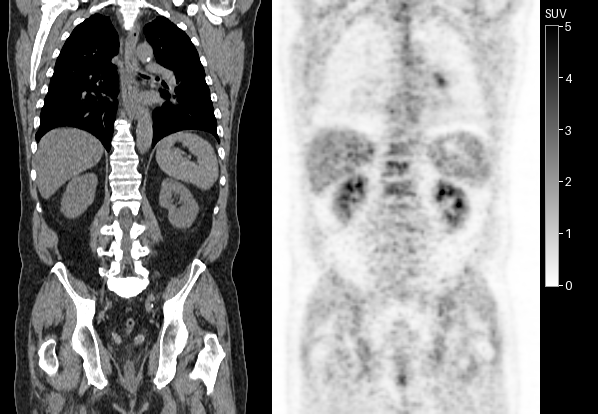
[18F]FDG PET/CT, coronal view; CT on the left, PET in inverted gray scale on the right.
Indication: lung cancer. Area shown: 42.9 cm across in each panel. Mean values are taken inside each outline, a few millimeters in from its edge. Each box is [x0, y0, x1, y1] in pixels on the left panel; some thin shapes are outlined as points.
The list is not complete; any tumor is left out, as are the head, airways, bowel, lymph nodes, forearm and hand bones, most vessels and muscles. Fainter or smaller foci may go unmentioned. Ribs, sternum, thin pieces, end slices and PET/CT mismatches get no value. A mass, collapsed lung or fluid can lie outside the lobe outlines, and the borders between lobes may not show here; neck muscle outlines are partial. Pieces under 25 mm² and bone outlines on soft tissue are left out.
The plane lies in the back part of the trunk.
Structures:
- Left kidney: [159, 178, 197, 228]; SUVmean about 2.8, above the liver
- Right kidney: [60, 172, 96, 216]; SUVmean about 2.8, above the liver
- Liver: [35, 127, 102, 198]; SUVmean about 1.9
- Left lower lobe: [152, 58, 218, 147]; SUVmean about 0.5, well below the liver
- Right lower lobe: [36, 60, 117, 151]; SUVmean about 0.5, well below the liver
- Left upper lobe: [144, 17, 197, 68]; SUVmean about 0.4, well below the liver
- Right upper lobe: [57, 13, 117, 66]; SUVmean about 0.5, well below the liver
- Spleen: [155, 131, 217, 188]; SUVmean about 1.7, similar to the liver
- Left atrium: [132, 97, 136, 102]
- Aorta: [136, 109, 151, 153] and [136, 45, 151, 63]; SUVmean about 1.4, below the liver
- Portal and splenic vein: [187, 155, 190, 158]
- Pulmonary artery: outline 148,64 161,67 171,73 174,79 173,85 170,85 167,77 160,72 148,72
- Right gluteus maximus: [52, 401, 56, 411]
- Left gluteus medius: [194, 272, 224, 331]; SUVmean about 1.2
- Right gluteus medius: [32, 275, 62, 342]; SUVmean about 1.1
- Left gluteus minimus: [183, 292, 199, 332]; SUVmean about 1.2
- Right gluteus minimus: [60, 292, 75, 338]; SUVmean about 1.1
- Left iliopsoas: [164, 268, 189, 299]; SUVmean about 0.8
- Left psoas: [142, 199, 158, 243]; SUVmean about 1.1
- Right iliacus: [70, 275, 88, 295]; SUVmean about 1.1
- Right psoas: [97, 193, 108, 224]
- Left ilium, acetabulum and ischium: outline 195,259 202,262 205,267 197,275 182,303 182,323 187,334 182,349 175,356 173,376 163,387 158,389 153,378 156,376 159,366 160,339 162,328 164,327 164,303 186,284; SUVmean about 1.4
- Right ilium, acetabulum and ischium: outline 56,262 61,262 67,282 74,291 93,302 93,314 90,323 97,345 100,372 106,380 102,389 92,383 87,383 89,380 85,374 84,360 73,349 73,332 77,321 77,311 73,298 60,282 59,277 51,271; SUVmean about 1.5
- Sacrum: [107, 277, 145, 297]; SUVmean about 1.2
- Left clavicle: [173, 0, 182, 5]
- Right clavicle: [82, 0, 86, 1]
- Left femur: [190, 333, 224, 392]; SUVmean about 0.9
- Right femur: [38, 339, 57, 376]; SUVmean about 0.5
- Left humerus: [206, 0, 235, 16]; SUVmean about 0.7
- Right humerus: [40, 0, 52, 3]
- Left scapula: [201, 4, 221, 23] and [187, 4, 197, 14]; SUVmean about 1.5
- Right scapula: outline 53,0 77,0 77,6 75,10 65,8 53,19 44,39 34,73 34,87 31,89 31,56 35,37 42,20 42,4 48,4; SUVmean about 1.4
- Vertebrae (parts of 10 levels): [120, 0, 137, 12] and [123, 13, 135, 25] and [114, 126, 131, 139] and [111, 142, 136, 158] and [109, 161, 140, 177] and [110, 180, 140, 199] and [113, 202, 138, 214] and [101, 221, 120, 243] and [131, 223, 143, 237] and [131, 240, 147, 258] and [97, 242, 121, 259] and [134, 260, 147, 276] and [99, 262, 119, 276]; SUVmean about 2.3
- Right ribs: [89, 0, 116, 12] and [73, 19, 83, 25] and [61, 32, 67, 40] and [53, 49, 58, 57] and [46, 67, 52, 76] and [42, 84, 47, 93] and [37, 99, 42, 108] and [34, 118, 39, 128] and [31, 142, 35, 153] and [31, 170, 35, 179] and [37, 204, 39, 211]
- Left ribs: [156, 7, 168, 16] and [178, 22, 185, 29] and [191, 37, 197, 44] and [200, 56, 206, 65] and [205, 77, 210, 83] and [211, 94, 216, 100] and [214, 109, 220, 117] and [217, 126, 222, 136] and [218, 148, 222, 158] and [220, 176, 224, 184] and [214, 206, 217, 213]
Increased uptake in or close to the left kidney lies at [165, 189, 172, 198], [175, 189, 180, 194] and [183, 199, 189, 207]; highest among them: peak over SUV 5, where the scale ends. On PET there is increased uptake at [74, 184, 80, 190] and [83, 182, 89, 186], in or next to the right kidney (brightest of these: peak over SUV 5, where the scale ends).